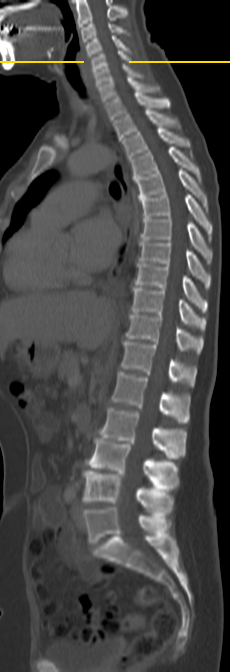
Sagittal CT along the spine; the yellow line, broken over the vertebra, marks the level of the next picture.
Level: C5.
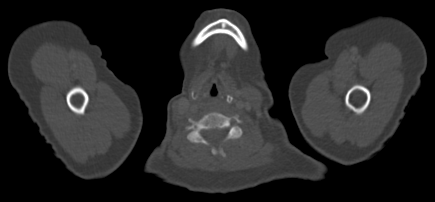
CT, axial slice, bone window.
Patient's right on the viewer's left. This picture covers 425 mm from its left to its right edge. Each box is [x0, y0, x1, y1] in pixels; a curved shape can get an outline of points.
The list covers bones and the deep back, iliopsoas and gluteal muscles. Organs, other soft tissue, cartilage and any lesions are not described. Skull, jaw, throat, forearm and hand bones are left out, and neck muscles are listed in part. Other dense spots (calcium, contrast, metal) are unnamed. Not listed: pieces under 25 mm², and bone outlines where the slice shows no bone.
[{"structure": "C5 vertebra", "location": "outline 210,112 225,117 237,114 240,122 232,118 229,125 224,127 201,128 198,133 208,144 190,141 187,135 195,129 187,128 192,124 189,119 197,122 and [212, 148, 224, 156] and [229, 134, 240, 138]"}, {"structure": "part of C6", "location": "[229, 126, 241, 134]"}, {"structure": "left humerus", "location": "[345, 84, 370, 115]"}, {"structure": "right humerus", "location": "[66, 86, 88, 115]"}, {"structure": "left deep back muscles (part)", "location": "[227, 146, 241, 161]"}, {"structure": "right deep back muscles (part)", "location": "[189, 152, 200, 159]"}]